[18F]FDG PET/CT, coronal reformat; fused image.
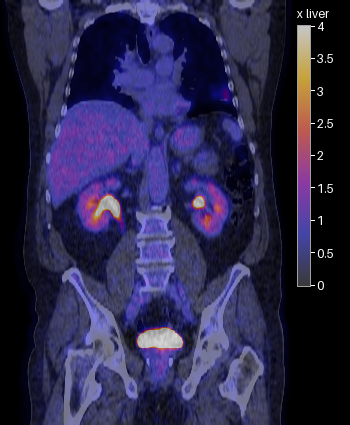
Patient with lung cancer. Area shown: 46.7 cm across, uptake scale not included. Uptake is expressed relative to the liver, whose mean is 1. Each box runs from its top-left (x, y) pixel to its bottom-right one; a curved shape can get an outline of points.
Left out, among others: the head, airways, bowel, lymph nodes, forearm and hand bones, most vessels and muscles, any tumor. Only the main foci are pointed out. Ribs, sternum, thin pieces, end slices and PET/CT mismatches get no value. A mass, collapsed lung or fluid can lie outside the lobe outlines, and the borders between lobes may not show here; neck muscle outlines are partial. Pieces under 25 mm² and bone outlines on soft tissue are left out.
The plane lies in the middle of the trunk.
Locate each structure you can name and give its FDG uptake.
Left adrenal gland: (172, 169) to (179, 177). The right adrenal gland is at (125, 169) to (135, 174). The urinary bladder is at (139, 334) to (181, 346), peak above 4 times the liver's mean, the top of the scale. The left kidney is at (185, 181) to (228, 236), mean uptake 1.4 times the liver's. Right kidney, (78, 178) to (121, 230), mean uptake 1.6 times the liver's. Liver (48, 100) to (139, 208) and (145, 144) to (147, 152): mean uptake on this slice 1.1 times the whole liver's mean. Left lower lobe: (188, 103) to (236, 115). Right lower lobe at (67, 94) to (132, 108). Right middle lobe (70, 78) to (121, 96): mean uptake 0.3 times the liver's. Left upper lobe (160, 12) to (231, 102): mean uptake 0.3 times the liver's outside the focus. Right upper lobe (72, 12) to (144, 80): mean uptake 0.3 times the liver's. Pancreas, (196, 153) to (218, 174), mean uptake 0.5 times the liver's. Spleen, (222, 119) to (242, 140), mean uptake 0.7 times the liver's. The stomach is at (169, 128) to (204, 155), mean uptake 0.9 times the liver's. The myocardium is at (175, 103) to (186, 118). Left atrium (138, 84) to (177, 115): mean uptake 0.8 times the liver's. The right atrium is at (141, 109) to (147, 115). The aorta is at (148, 147) to (168, 202) and (153, 34) to (174, 52), mean uptake 0.8 times the liver's. Left iliac artery: (180, 287) to (188, 302). The left iliac vein is at outline (168, 284) (175, 287) (182, 302) (188, 303) (190, 306) (192, 312) (190, 321) (183, 315) (180, 303) (176, 299) (172, 299) (167, 293), mean uptake 0.9 times the liver's. Right iliac vein, (126, 281) to (140, 318), mean uptake 0.9 times the liver's. The inferior vena cava is at (131, 112) to (152, 165), mean uptake 0.9 times the liver's. The portal and splenic vein is at (194, 153) to (201, 168). Pulmonary artery (120, 69) to (152, 86) and (156, 59) to (171, 74): mean uptake 0.8 times the liver's. Left gluteus medius, (238, 278) to (262, 349), mean uptake 0.3 times the liver's. The right gluteus medius is at (48, 287) to (75, 355), mean uptake 0.3 times the liver's. The left gluteus minimus is at (224, 294) to (240, 346), mean uptake 0.3 times the liver's. The right gluteus minimus is at (72, 291) to (89, 346), mean uptake 0.3 times the liver's. Left iliopsoas, (173, 222) to (230, 308), mean uptake 0.3 times the liver's. Right iliopsoas, (82, 231) to (135, 311), mean uptake 0.3 times the liver's. Left ilium, acetabulum and ischium, outline (237, 262) (241, 262) (242, 266) (246, 266) (249, 274) (243, 274) (240, 280) (237, 281) (226, 300) (222, 312) (221, 324) (227, 337) (228, 346) (226, 349) (221, 350) (213, 365) (200, 375) (192, 396) (189, 399) (184, 399) (181, 387) (183, 381) (191, 374) (202, 312) (223, 293), mean uptake 0.5 times the liver's. The right ilium, acetabulum and ischium are at outline (69, 269) (77, 269) (90, 296) (111, 312) (119, 334) (127, 377) (133, 378) (135, 381) (135, 399) (132, 399) (126, 393) (120, 372) (114, 371) (113, 368) (109, 368) (107, 365) (107, 359) (113, 355) (110, 344) (104, 343) (103, 340) (98, 340) (97, 343) (90, 343) (88, 340) (87, 334) (91, 327) (89, 309) (77, 287) (70, 280) (62, 280) (62, 275) (64, 272) (68, 272), mean uptake 0.5 times the liver's. Left femur, (219, 347) to (262, 418) and (208, 341) to (226, 361), mean uptake 0.3 times the liver's. Right femur (64, 337) to (113, 424): mean uptake 0.4 times the liver's. The left humerus is at (229, 0) to (253, 8). Right humerus: (39, 0) to (62, 8). Vertebrae (parts of five levels), (145, 0) to (150, 5) and (137, 3) to (157, 21) and (137, 216) to (169, 236) and (137, 241) to (173, 261) and (140, 266) to (171, 290), mean uptake 0.8 times the liver's. Right ribs at (106, 3) to (135, 11) and (84, 22) to (92, 27) and (73, 37) to (78, 46) and (71, 53) to (76, 61) and (69, 69) to (72, 77) and (65, 87) to (69, 96) and (62, 106) to (66, 115) and (55, 125) to (59, 136) and (46, 153) to (49, 161) and (45, 191) to (50, 202). The left ribs are at (158, 3) to (186, 15) and (200, 19) to (209, 27) and (216, 37) to (221, 43) and (222, 50) to (226, 58) and (225, 66) to (229, 74) and (229, 81) to (232, 90) and (233, 97) to (237, 108) and (238, 116) to (243, 127) and (250, 144) to (254, 152) and (255, 172) to (257, 183).
On PET there is increased uptake at (191, 197) to (204, 208), (203, 216) to (210, 227) and (214, 203) to (221, 211), in or next to the left kidney (highest among them: peak above 4 times the liver's mean, the top of the scale). On PET there is increased uptake at (87, 194) to (120, 224), in or next to the right kidney (peak above 4 times the liver's mean, the top of the scale).
Focal uptake in the left upper lobe, at (225, 91) to (227, 99): peak uptake 1.4 times the liver's mean.